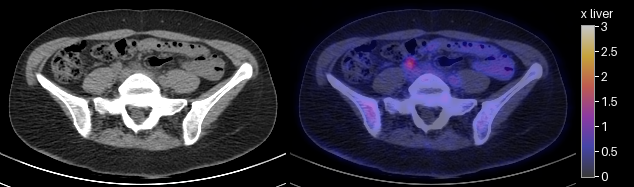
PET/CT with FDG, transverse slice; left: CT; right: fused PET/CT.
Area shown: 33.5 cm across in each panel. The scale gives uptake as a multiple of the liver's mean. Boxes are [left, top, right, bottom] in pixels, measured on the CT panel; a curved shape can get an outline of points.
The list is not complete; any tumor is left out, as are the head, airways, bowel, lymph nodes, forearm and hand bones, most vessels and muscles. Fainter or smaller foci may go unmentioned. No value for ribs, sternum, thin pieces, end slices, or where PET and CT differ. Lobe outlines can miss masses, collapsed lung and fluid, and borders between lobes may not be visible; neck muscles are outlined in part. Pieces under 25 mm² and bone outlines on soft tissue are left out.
Pelvic level.
Left iliac artery: [159, 76, 165, 83]. Right iliac artery: [112, 61, 121, 70]. Left iliac vein at [145, 71, 162, 84]. The right iliac vein is at [115, 69, 127, 78]. The left deep back muscles are at [142, 124, 178, 149], mean uptake 0.3 times the liver's. The right deep back muscles are at [94, 119, 132, 146], mean uptake 0.3 times the liver's. The left gluteus medius is at outline 239,83 242,83 239,94 216,121 206,127 204,121 209,111, mean uptake 0.3 times the liver's. Right gluteus medius at [52, 96, 69, 116]. Left psoas [166, 70, 197, 92]: mean uptake 0.3 times the liver's. The left iliacus is at [197, 82, 223, 99]. Right psoas [83, 68, 114, 92]: mean uptake 0.3 times the liver's. Left ilium outline 246,63 251,67 250,76 237,83 210,107 200,123 196,140 186,144 183,122 192,104 220,90: mean uptake 0.6 times the liver's. The right ilium is at outline 37,75 61,91 85,101 90,123 86,136 78,131 64,102 44,87, mean uptake 0.8 times the liver's. Sacrum, [94, 92, 186, 131], mean uptake 0.6 times the liver's. The vertebra is at [119, 74, 158, 92], mean uptake 0.6 times the liver's.